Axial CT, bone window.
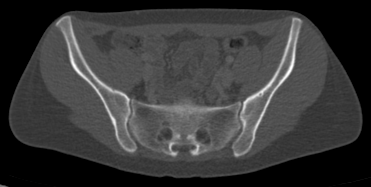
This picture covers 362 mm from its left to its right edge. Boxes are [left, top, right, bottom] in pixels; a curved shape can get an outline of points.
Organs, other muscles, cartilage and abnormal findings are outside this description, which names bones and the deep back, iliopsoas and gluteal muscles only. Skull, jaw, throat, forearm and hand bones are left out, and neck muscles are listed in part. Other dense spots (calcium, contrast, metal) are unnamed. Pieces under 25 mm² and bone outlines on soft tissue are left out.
Pelvic level.
| Structure | Location |
|---|---|
| left ilium | outline 292,17 302,22 294,49 293,68 271,95 250,148 244,155 235,156 232,145 241,131 240,103 242,105 246,97 271,78 288,47 |
| right ilium | outline 64,15 70,15 74,36 88,65 104,82 124,92 130,99 127,128 136,145 133,151 121,147 97,92 72,67 66,40 55,25 |
| sacrum | [129, 100, 239, 156] |
| right deep back muscles | [149, 151, 171, 159] |
| left gluteus maximus | outline 292,122 294,125 287,133 264,147 257,147 260,137 |
| right gluteus maximus | outline 69,112 102,126 110,132 117,148 109,147 90,131 72,122 68,118 |
| left gluteus medius | outline 314,40 321,43 325,52 324,74 316,96 282,124 261,130 261,123 275,97 305,70 |
| right gluteus medius | outline 44,57 53,60 69,79 93,95 102,105 110,125 101,124 55,98 41,73 |
| left gluteus minimus | outline 303,29 310,35 311,43 307,62 301,74 287,87 283,87 294,68 298,34 |
| right gluteus minimus | outline 55,35 59,35 62,40 68,64 87,85 69,78 58,67 54,51 |
| left iliopsoas | [232, 25, 290, 93] |
| right iliopsoas | [80, 35, 140, 90] |